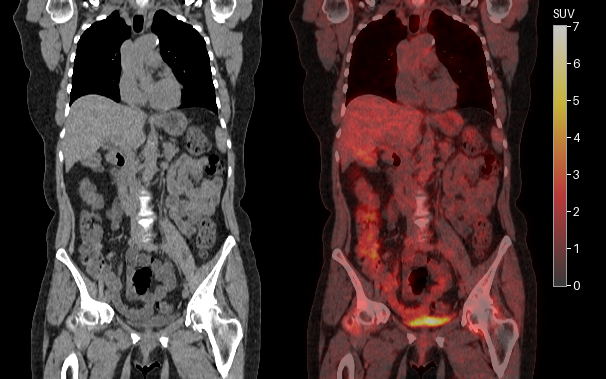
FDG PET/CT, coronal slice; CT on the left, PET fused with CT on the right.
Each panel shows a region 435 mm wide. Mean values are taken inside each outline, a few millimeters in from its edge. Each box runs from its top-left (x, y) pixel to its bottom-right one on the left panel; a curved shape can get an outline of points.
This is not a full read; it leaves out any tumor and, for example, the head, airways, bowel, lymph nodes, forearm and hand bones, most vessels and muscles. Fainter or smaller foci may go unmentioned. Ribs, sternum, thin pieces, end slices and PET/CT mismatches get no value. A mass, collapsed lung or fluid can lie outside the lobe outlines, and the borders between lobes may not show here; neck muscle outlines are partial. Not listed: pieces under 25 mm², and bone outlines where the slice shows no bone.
The plane lies in the middle of the trunk.
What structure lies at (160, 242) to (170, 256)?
Left iliac artery.
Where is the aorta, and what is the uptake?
At (130, 36) to (156, 85) and (142, 139) to (156, 181); mean SUV 1.4.
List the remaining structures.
Left gluteus minimus: (216, 270) to (229, 314); mean SUV 1.0
Vertebrae (parts of three levels): (136, 0) to (147, 5) and (139, 197) to (151, 215) and (139, 220) to (151, 224)
Lower lobe of the left lung: (181, 90) to (217, 113); mean SUV 0.3
Left clavicle: (185, 0) to (193, 5)
Pulmonary artery: (144, 53) to (160, 67); mean SUV 1.3
Right humerus: (46, 0) to (72, 22); mean SUV 0.4
Left iliopsoas muscle: outline (164, 220) (168, 221) (181, 236) (196, 268) (206, 263) (216, 251) (220, 250) (214, 267) (195, 290) (190, 290) (181, 268) (176, 264) (169, 252) (166, 236) (164, 235); mean SUV 1.1
IVC: (127, 161) to (140, 230) and (131, 105) to (139, 112)
Portal or splenic vein: (162, 143) to (165, 145)
Right pubis: (131, 332) to (138, 342)
Left humerus: (210, 0) to (235, 20); mean SUV 0.4
Left iliac bone and acetabulum: outline (230, 235) (234, 243) (222, 261) (212, 291) (215, 307) (200, 305) (191, 311) (189, 324) (186, 325) (187, 306) (197, 287) (215, 267) (223, 246); mean SUV 1.3
Left atrium: (148, 83) to (156, 97)
Heart muscle: outline (162, 77) (172, 77) (180, 84) (182, 90) (179, 104) (170, 110) (155, 110) (150, 106) (149, 102) (151, 101) (155, 105) (170, 105) (173, 102) (176, 95) (175, 86) (170, 82) (160, 80); mean SUV 1.0
Spleen: (215, 126) to (225, 151); mean SUV 1.2
Left external iliac artery: (183, 281) to (187, 288)
Stomach with its contents: (153, 111) to (186, 136); mean SUV 1.7
Right external iliac artery: (105, 289) to (107, 294)
Left ventricle: (150, 81) to (175, 104); mean SUV 1.0
Left gluteus medius: (225, 248) to (245, 314); mean SUV 1.1
Middle lobe of the right lung: (71, 69) to (119, 100); mean SUV 0.4
Left common iliac artery: (152, 244) to (157, 249)
Lower lobe of the right lung: (70, 96) to (79, 104)
Right iliac bone and acetabulum: outline (59, 248) (65, 251) (67, 258) (79, 274) (85, 285) (88, 297) (96, 302) (104, 302) (111, 308) (113, 316) (109, 322) (101, 322) (100, 315) (93, 309) (82, 307) (80, 291) (70, 268) (56, 258) (56, 251); mean SUV 1.4
Upper lobe of the right lung: (73, 11) to (129, 72); mean SUV 0.4
Left scapula: (213, 15) to (224, 23) and (196, 0) to (200, 5)
Right gluteus medius: (47, 272) to (63, 310); mean SUV 0.7
Right external iliac or femoral vein: (105, 295) to (109, 301)
Bladder: (124, 310) to (173, 325); SUV up to 6.8 here
Liver: (63, 96) to (146, 170); mean SUV 1.9
Right femur: (61, 353) to (77, 378) and (76, 306) to (98, 325); mean SUV 0.9
Left ribs: (177, 17) to (184, 22) and (193, 26) to (201, 31) and (204, 38) to (208, 44) and (208, 53) to (212, 59) and (211, 68) to (215, 74) and (213, 81) to (217, 87) and (216, 98) to (219, 108) and (220, 120) to (225, 127) and (227, 139) to (229, 147) and (228, 167) to (229, 175)
Right common iliac vein: (131, 233) to (137, 241)
Left femur: (191, 304) to (241, 378); mean SUV 0.8
Right ribs: (96, 15) to (105, 20) and (82, 24) to (89, 29) and (75, 36) to (78, 42) and (71, 54) to (74, 61) and (68, 69) to (72, 76) and (67, 84) to (71, 93) and (65, 105) to (67, 115) and (61, 128) to (64, 136) and (59, 152) to (62, 160)
Right iliac artery: (126, 238) to (133, 254)
Upper lobe of the left lung: (152, 11) to (213, 100); mean SUV 0.4
Left ischiopubic ramus: (159, 336) to (166, 346)
Right gluteus minimus: (61, 265) to (75, 303); mean SUV 0.7
Right atrium: (119, 73) to (144, 106); mean SUV 0.9
Left external iliac vein: (182, 287) to (187, 297)
Pancreas: (120, 158) to (133, 185) and (164, 143) to (178, 160); mean SUV 1.5
Left common iliac vein: (136, 238) to (152, 250)
Right iliopsoas muscle: outline (79, 270) (89, 280) (99, 285) (102, 291) (102, 301) (96, 301) (91, 297) and (75, 330) to (88, 348); mean SUV 0.9
Right clavicle: (90, 0) to (97, 7)
Increased uptake in or close to the bladder lies at (133, 317) to (171, 325); SUV up to 6.7 here.